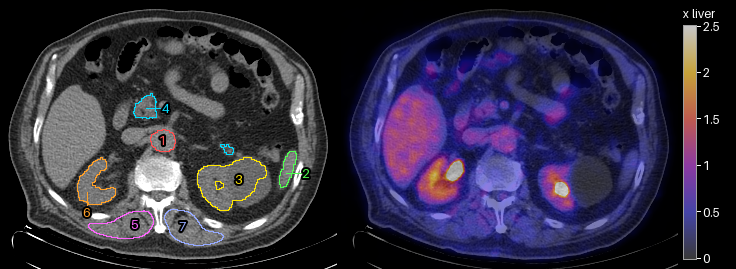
PET/CT with FDG, transverse slice; left: CT; right: fused PET/CT.
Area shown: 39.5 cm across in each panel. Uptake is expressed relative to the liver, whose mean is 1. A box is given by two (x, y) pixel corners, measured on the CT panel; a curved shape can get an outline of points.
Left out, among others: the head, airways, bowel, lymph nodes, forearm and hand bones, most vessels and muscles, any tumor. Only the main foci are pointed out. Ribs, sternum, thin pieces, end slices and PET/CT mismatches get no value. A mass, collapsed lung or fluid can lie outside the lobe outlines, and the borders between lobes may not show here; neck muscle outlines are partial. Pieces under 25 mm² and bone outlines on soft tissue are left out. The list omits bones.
The slice passes through the abdomen.
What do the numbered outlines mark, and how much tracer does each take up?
1: aorta, mean uptake 0.9 times the liver's
2: spleen
3: left kidney, mean uptake 0.5 times the liver's
4: pancreas, mean uptake 0.7 times the liver's
5: right deep back muscles, mean uptake 0.5 times the liver's
6: right kidney, mean uptake 1.5 times the liver's
7: left deep back muscles, mean uptake 0.4 times the liver's
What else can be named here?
Left adrenal gland: (192, 144)-(205, 149)
Liver: (42, 84)-(105, 187); here 1.1 times the whole liver's mean
Inferior vena cava: (121, 128)-(143, 143); mean uptake 0.9 times the liver's
Left psoas: (182, 188)-(185, 195)
Right psoas: (129, 180)-(135, 194)
Increased uptake in or close to the left kidney lies at (214, 182)-(227, 196); peak above 2.5 times the liver's mean, the top of the scale. Increased uptake in or close to the right kidney lies at (90, 173)-(95, 178) and (105, 161)-(122, 180); highest among them: peak above 2.5 times the liver's mean, the top of the scale.